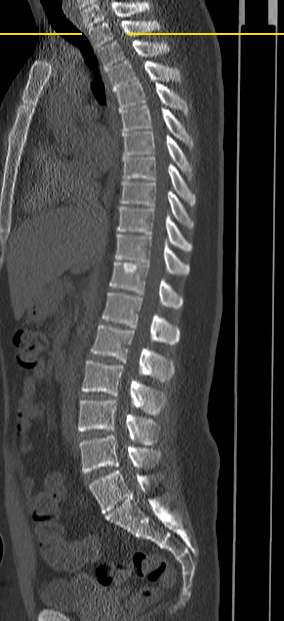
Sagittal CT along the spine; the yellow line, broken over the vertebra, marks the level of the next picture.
The line crosses the T2 vertebral body.
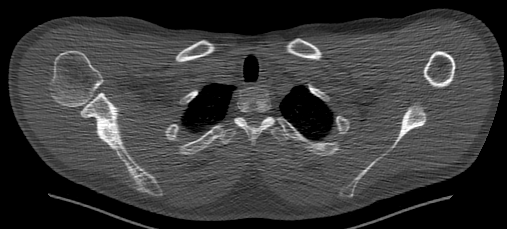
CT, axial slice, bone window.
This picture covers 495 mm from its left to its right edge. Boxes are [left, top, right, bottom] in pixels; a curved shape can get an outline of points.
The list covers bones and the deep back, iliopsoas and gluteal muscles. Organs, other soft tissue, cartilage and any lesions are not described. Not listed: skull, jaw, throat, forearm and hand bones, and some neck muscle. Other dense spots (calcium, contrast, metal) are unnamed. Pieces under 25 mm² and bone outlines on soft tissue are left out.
T2 vertebra: [236, 86, 271, 112] and outline 235,119 245,122 252,128 260,127 261,123 266,125 272,122 272,124 263,129 255,137 254,144 252,144 246,131 236,124. The part of T3 is at [270, 127, 286, 141] and [221, 128, 235, 142] and [263, 117, 272, 122] and [236, 117, 245, 121]. The left 1st rib is at [309, 83, 329, 101]. Left 2nd rib at [336, 116, 349, 133]. Left 3rd rib: outline 276,118 289,122 309,142 335,142 339,147 328,155 315,153 302,141 290,137. The right 1st rib is at [179, 90, 197, 104]. Right 2nd rib: [166, 125, 177, 139]. The right 3rd rib is at outline 219,124 223,124 220,134 205,147 194,153 181,153 181,147 200,138 214,125. Left clavicle: [286, 39, 323, 60]. Right clavicle: [174, 41, 215, 62]. The left humerus is at [423, 50, 455, 89]. Right humerus at [50, 50, 103, 107]. Left scapula at outline 417,100 427,114 425,123 404,135 378,160 359,180 351,196 342,195 341,189 394,142 403,113. The right scapula is at outline 99,91 123,105 120,115 123,143 135,161 155,178 160,194 148,193 127,182 121,161 95,134 94,119 80,114 80,109. Left deep back muscles at [258, 136, 291, 169]. Right deep back muscles: [215, 133, 248, 170].